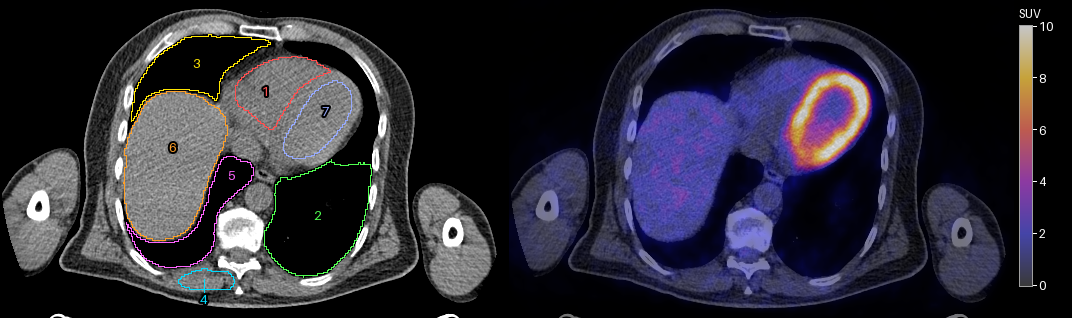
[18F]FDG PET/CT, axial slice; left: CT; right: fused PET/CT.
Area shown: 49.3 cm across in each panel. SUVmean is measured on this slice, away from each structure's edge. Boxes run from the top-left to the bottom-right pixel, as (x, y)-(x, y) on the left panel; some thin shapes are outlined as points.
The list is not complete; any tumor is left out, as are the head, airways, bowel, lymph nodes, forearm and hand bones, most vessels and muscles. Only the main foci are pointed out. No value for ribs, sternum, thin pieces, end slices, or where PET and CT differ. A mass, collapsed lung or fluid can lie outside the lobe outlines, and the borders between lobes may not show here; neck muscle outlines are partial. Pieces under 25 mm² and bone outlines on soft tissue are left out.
Level of the lung bases and upper abdomen.
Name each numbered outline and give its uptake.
1: right ventricle, SUVmean 1.8
2: left lower lobe, SUVmean 0.3
3: right middle lobe, SUVmean 0.2
4: right deep back muscles, SUVmean 0.9
5: right lower lobe, SUVmean 0.5
6: liver, SUVmean 2.0
7: left ventricle, SUVmean 4.5
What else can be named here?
Left upper lobe: outline (289, 42) (336, 48) (353, 59) (365, 74) (373, 90) (377, 111) (370, 163) (332, 161) (332, 157) (348, 146) (360, 127) (365, 113) (365, 96) (360, 85) (337, 67) (289, 49) (286, 46); SUVmean 0.4
Myocardium: outline (331, 71) (350, 77) (359, 90) (360, 110) (356, 123) (344, 143) (325, 163) (292, 169) (278, 160) (274, 128) (298, 90); SUVmean 8.3
Right atrium: (231, 105)-(268, 147); SUVmean 1.2
Aorta: (244, 184)-(273, 210); SUVmean 1.3
Inferior vena cava: (229, 131)-(260, 161)
Left deep back muscles: (244, 273)-(294, 293); SUVmean 0.9
Left humerus: (443, 218)-(462, 246); SUVmean 0.3
Right humerus: (27, 190)-(49, 221); SUVmean 0.7
Sternum: (240, 24)-(279, 39)
Vertebrae (parts of three levels): (221, 208)-(256, 221) and (220, 224)-(261, 252) and (218, 261)-(260, 277) and (235, 287)-(242, 293)
Right ribs: (146, 37)-(169, 59) and (124, 85)-(133, 109) and (118, 121)-(126, 141) and (115, 157)-(122, 178) and (117, 201)-(123, 230) and (131, 250)-(162, 273)
Left ribs: (357, 60)-(379, 92) and (378, 116)-(385, 136) and (372, 150)-(377, 170) and (369, 185)-(376, 209) and (351, 228)-(367, 257) and (300, 274)-(330, 284)